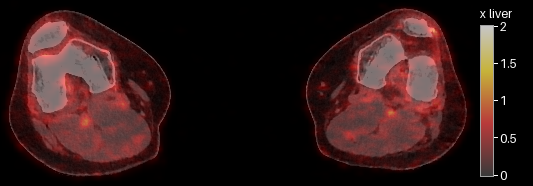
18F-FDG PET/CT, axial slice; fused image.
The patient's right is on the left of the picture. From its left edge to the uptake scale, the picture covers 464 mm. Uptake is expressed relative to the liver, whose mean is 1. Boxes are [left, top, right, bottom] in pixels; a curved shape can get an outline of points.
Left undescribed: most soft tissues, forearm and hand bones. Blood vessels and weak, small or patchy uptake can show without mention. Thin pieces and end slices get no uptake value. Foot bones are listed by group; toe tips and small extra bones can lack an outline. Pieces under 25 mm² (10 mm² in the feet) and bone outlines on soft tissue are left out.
At or near the knees.
| Structure | Location | Uptake |
|---|---|---|
| left femur | [357, 34, 405, 88] and [406, 55, 437, 100] | mean uptake 0.1 times the liver's |
| right femur | [31, 38, 115, 111] | mean uptake 0.1 times the liver's |
| left patella | [403, 17, 431, 36] | mean uptake 0.2 times the liver's |
| right patella | [28, 22, 67, 51] | mean uptake 0.2 times the liver's |